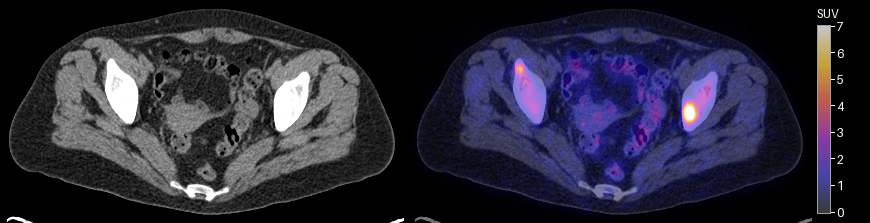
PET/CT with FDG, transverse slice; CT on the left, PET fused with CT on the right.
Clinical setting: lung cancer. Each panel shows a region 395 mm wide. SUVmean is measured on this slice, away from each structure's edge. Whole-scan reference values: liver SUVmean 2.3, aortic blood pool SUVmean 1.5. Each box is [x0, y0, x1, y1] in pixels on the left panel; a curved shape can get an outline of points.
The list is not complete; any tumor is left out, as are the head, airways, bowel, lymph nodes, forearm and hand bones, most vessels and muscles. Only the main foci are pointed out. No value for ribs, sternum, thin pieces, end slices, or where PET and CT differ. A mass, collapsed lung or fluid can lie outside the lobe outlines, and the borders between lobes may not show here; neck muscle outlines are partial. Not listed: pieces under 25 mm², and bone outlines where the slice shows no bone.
Pelvis.
| Structure | Location | Uptake |
|---|---|---|
| left external iliac or femoral artery | [274, 58, 280, 67] | - |
| right external iliac or femoral artery | [138, 54, 145, 62] | - |
| left external iliac or femoral vein | [265, 66, 274, 77] | - |
| right external iliac or femoral vein | [145, 60, 153, 71] | - |
| left gluteus maximus | outline 345,134 350,137 350,148 339,158 295,168 253,188 243,187 248,177 278,155 | mean SUV 0.7 |
| right gluteus maximus | outline 60,117 110,135 144,157 164,177 167,190 155,187 134,171 94,151 60,144 54,134 | mean SUV 0.6 |
| left gluteus medius | outline 342,82 350,83 354,91 347,127 331,136 286,144 291,135 308,128 328,113 338,83 | mean SUV 0.8 |
| right gluteus medius | [57, 65, 91, 121] | mean SUV 0.9 |
| left gluteus minimus | outline 325,74 333,77 333,87 327,101 304,125 297,125 317,91 320,78 | mean SUV 0.7 |
| right gluteus minimus | outline 84,62 93,65 97,85 116,116 104,113 84,88 81,77 | mean SUV 0.8 |
| left iliopsoas muscle | [271, 51, 325, 84] | mean SUV 0.9 |
| right iliopsoas muscle | [98, 42, 144, 81] | mean SUV 0.8 |
| left iliac bone | [274, 72, 308, 130] | mean SUV 2.3 away from the focus |
| right iliac bone | [106, 58, 137, 122] | mean SUV 2.4 |
| sacrum | outline 171,182 179,183 183,188 187,188 189,185 204,185 215,192 223,188 227,188 227,191 215,194 211,199 206,199 205,193 195,191 194,196 189,196 182,188 171,185 | - |
Focal uptake in the left iliac bone, at [275, 103, 288, 122]: peak above the display maximum of SUV 7.